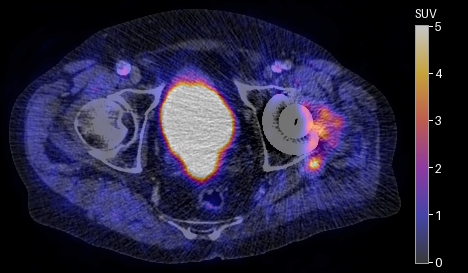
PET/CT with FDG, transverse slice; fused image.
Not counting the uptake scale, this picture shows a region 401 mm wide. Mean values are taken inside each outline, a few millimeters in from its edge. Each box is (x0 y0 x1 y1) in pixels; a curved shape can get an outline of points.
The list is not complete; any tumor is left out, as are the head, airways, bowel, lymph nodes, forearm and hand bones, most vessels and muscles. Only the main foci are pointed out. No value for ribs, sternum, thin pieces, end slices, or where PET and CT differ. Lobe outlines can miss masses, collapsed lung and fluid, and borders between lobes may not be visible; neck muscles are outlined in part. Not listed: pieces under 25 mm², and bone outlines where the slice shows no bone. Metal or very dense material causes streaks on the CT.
Pelvic level.
| Structure | Location | Uptake |
|---|---|---|
| bladder | (163 70 237 149) | peak above the display maximum of SUV 5 |
| left femoral artery | (272 60 291 72) | - |
| right femoral artery | (117 60 130 73) | - |
| left femoral vein | (263 67 273 78) | - |
| right femoral vein | (129 67 140 83) | - |
| left gluteus maximus | outline 368,170 374,171 376,183 365,200 312,210 263,232 244,229 252,216 303,188 326,180 353,177 | mean SUV 0.6 |
| right gluteus maximus | (47 174 174 246) | mean SUV 0.7 |
| left gluteus medius | (344 159 357 167) | - |
| right gluteus medius | (24 105 63 172) | mean SUV 0.8 |
| right gluteus minimus | outline 57,107 63,136 85,154 88,161 70,158 52,143 50,128 | mean SUV 0.7 |
| left iliopsoas muscle | (292 67 319 89) | mean SUV 0.9 |
| right iliopsoas muscle | (83 67 117 89) | mean SUV 0.7 |
| left pelvic bone | (234 79 317 170) | mean SUV 0.3 |
| right iliac bone, acetabulum and superior pubic ramus | (92 84 163 172) | mean SUV 0.4 |
| sacrum | outline 163,214 180,221 223,221 225,224 238,216 242,220 224,227 216,238 211,238 203,230 195,230 196,235 189,238 174,224 163,220 160,216 | mean SUV 0.4 |
| left femur | (277 101 314 139) | mean SUV 0.5 |
| right femur | (74 97 127 150) | mean SUV 0.3 |
Increased uptake in or close to the bladder lies at (161 84 232 178); peak above the display maximum of SUV 5.